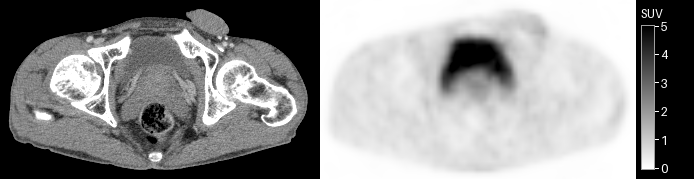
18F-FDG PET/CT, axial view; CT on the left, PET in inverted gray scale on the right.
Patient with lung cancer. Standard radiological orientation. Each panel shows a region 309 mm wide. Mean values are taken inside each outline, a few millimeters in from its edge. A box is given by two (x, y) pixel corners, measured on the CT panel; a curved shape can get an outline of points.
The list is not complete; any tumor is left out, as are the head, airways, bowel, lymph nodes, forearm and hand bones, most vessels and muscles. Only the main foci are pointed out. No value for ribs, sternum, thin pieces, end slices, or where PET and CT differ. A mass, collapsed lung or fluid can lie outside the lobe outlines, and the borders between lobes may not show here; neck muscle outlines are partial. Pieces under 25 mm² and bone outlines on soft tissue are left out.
Pelvic level.
[{"structure": "urinary bladder", "location": "(137, 49)-(178, 97)", "uptake": "peak above SUV 5, the top of the scale"}, {"structure": "right femoral artery", "location": "(87, 36)-(92, 41)"}, {"structure": "right femoral vein", "location": "(95, 37)-(103, 44)"}, {"structure": "left gluteus maximus", "location": "(173, 123)-(277, 164)", "uptake": "SUVmean 0.6"}, {"structure": "right gluteus maximus", "location": "(19, 120)-(138, 166)", "uptake": "SUVmean 0.6"}, {"structure": "right gluteus medius", "location": "(12, 83)-(38, 121)", "uptake": "SUVmean 0.7"}, {"structure": "right gluteus minimus", "location": "(32, 96)-(41, 107)"}, {"structure": "left iliopsoas", "location": "outline (239, 45) (252, 46) (260, 54) (261, 64) (266, 73) (257, 62) (235, 55) (235, 50)", "uptake": "SUVmean 0.5"}, {"structure": "right iliopsoas", "location": "(55, 37)-(84, 49)", "uptake": "SUVmean 0.6"}, {"structure": "left hip bone", "location": "outline (184, 30) (217, 54) (212, 85) (215, 88) (217, 83) (218, 89) (231, 97) (235, 105) (212, 124) (202, 121) (205, 109) (204, 62) (200, 56) (185, 56) (172, 38)", "uptake": "SUVmean 0.9"}, {"structure": "right hip bone around the acetabulum", "location": "outline (127, 36) (128, 52) (115, 61) (109, 71) (108, 107) (115, 122) (112, 126) (104, 119) (78, 109) (73, 102) (89, 96) (96, 89) (99, 77) (101, 80) (104, 75) (101, 65) (89, 55) (89, 50) (112, 45)", "uptake": "SUVmean 0.8"}, {"structure": "coccyx or lowest sacrum", "location": "(149, 153)-(160, 161)"}, {"structure": "left femur", "location": "(216, 60)-(296, 126)", "uptake": "SUVmean 0.5"}, {"structure": "right femur", "location": "(49, 54)-(100, 101) and (34, 109)-(50, 121)", "uptake": "SUVmean 0.5"}]
On PET there is increased uptake at (125, 41)-(186, 78), in or next to the urinary bladder (peak above SUV 5, the top of the scale).